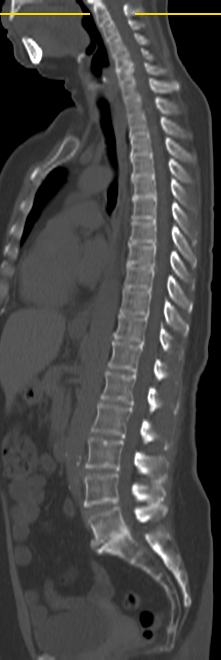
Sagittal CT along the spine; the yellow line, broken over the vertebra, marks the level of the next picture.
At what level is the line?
The line runs through the body of C2.
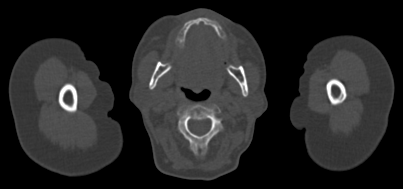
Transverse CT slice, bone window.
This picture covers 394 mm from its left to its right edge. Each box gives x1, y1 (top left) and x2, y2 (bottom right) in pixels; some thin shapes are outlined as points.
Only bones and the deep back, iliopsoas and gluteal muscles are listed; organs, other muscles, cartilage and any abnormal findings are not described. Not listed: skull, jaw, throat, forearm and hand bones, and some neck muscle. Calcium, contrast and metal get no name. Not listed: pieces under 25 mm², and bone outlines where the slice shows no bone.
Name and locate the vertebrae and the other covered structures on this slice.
On this slice:
C2: x1=177 y1=105 x2=222 y2=154
Left humerus: x1=326 y1=78 x2=346 y2=104
Right humerus: x1=58 y1=82 x2=77 y2=112